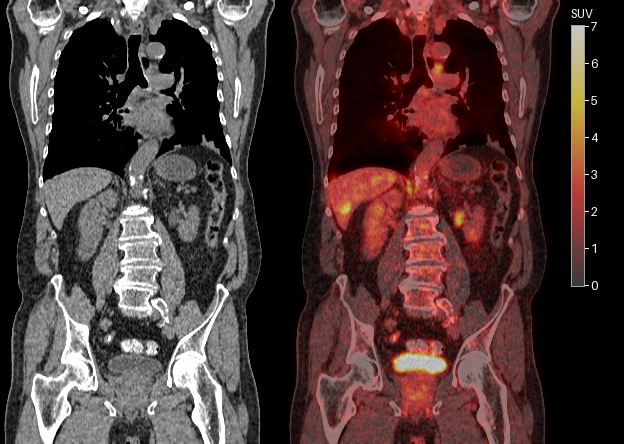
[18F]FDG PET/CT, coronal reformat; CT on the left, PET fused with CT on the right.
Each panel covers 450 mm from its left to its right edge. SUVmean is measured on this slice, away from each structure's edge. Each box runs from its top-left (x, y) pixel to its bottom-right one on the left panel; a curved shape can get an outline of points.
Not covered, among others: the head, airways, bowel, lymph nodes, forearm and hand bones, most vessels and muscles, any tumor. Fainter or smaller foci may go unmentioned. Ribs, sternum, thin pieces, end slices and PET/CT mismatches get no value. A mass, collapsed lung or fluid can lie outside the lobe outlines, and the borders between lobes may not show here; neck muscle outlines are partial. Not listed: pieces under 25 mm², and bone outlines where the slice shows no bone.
The plane lies in the middle of the trunk.
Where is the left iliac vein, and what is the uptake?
At (163, 322) to (173, 338) and (151, 309) to (158, 317); SUVmean 1.5.
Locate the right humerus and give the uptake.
At (27, 0) to (60, 25); SUVmean 0.4.
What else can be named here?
Right upper lobe: (54, 19) to (125, 108); SUVmean 0.5
Right ilium and acetabulum: outline (56, 274) (61, 275) (62, 299) (70, 316) (82, 324) (86, 324) (88, 328) (86, 342) (88, 343) (88, 351) (94, 367) (95, 391) (84, 391) (79, 387) (79, 384) (86, 377) (84, 369) (79, 364) (75, 362) (66, 364) (61, 359) (62, 352) (66, 346) (67, 328) (63, 311) (56, 299) (55, 287) (51, 282) (53, 275); SUVmean 1.0
Right ribs: (87, 11) to (100, 20) and (64, 32) to (70, 38) and (55, 51) to (59, 59) and (51, 69) to (55, 78) and (48, 88) to (53, 96) and (48, 105) to (53, 113) and (45, 124) to (51, 134) and (43, 146) to (47, 156) and (38, 174) to (42, 186) and (40, 206) to (44, 214) and (51, 230) to (55, 237)
Left inferior pubic (ischiopubic) ramus: (147, 401) to (156, 413)
Left femur: (173, 356) to (224, 443); SUVmean 0.7
Stomach: (155, 154) to (194, 181); SUVmean 1.2
Urinary bladder: (108, 354) to (160, 374); peak above SUV 7, the top of the scale
Right gluteus medius: (24, 285) to (55, 377); SUVmean 0.8
Left upper lobe: (150, 19) to (217, 119); SUVmean 0.5
Left scapula: (234, 77) to (240, 115) and (225, 21) to (233, 23)
Right gluteus minimus: (40, 317) to (66, 372); SUVmean 1.0
Left iliopsoas: (173, 298) to (215, 334); SUVmean 0.7
Left ilium and acetabulum: outline (217, 283) (220, 283) (227, 290) (227, 295) (213, 318) (206, 335) (202, 347) (204, 359) (202, 362) (193, 361) (192, 359) (181, 362) (175, 371) (176, 381) (179, 385) (171, 385) (169, 387) (167, 385) (167, 371) (169, 370) (169, 363) (174, 350) (181, 337) (190, 332) (195, 326) (198, 326) (212, 312) (216, 304); SUVmean 1.1
Right psoas: (93, 225) to (119, 299); SUVmean 1.0
Right inferior pubic (ischiopubic) ramus and ischium: (104, 401) to (115, 415)
Left psoas: (155, 221) to (182, 308); SUVmean 0.9
Left lower lobe: (167, 103) to (231, 162) and (162, 139) to (171, 151); SUVmean 0.5
Left humerus: (217, 0) to (251, 20); SUVmean 0.5
Right clavicle: (79, 7) to (86, 12)
Pancreas: (186, 187) to (194, 192)
Aorta: (129, 139) to (158, 190) and (146, 43) to (165, 57); SUVmean 1.9
Right iliopsoas: (64, 287) to (92, 321); SUVmean 0.8
Left adrenal gland: (155, 178) to (162, 184)
Left gluteus minimus: (206, 318) to (221, 374); SUVmean 1.0
Left clavicle: (184, 2) to (192, 10)
Pulmonary artery: (151, 75) to (168, 87); SUVmean 2.1
Right adrenal gland: (111, 178) to (118, 184)
Left gluteus medius: (221, 300) to (236, 372); SUVmean 0.8
Right kidney: (78, 189) to (117, 259); SUVmean 2.6
Right femur: (31, 360) to (88, 443); SUVmean 0.7
Right lower lobe: (43, 97) to (136, 179); SUVmean 0.6
Right scapula: (30, 66) to (37, 123) and (39, 24) to (53, 33); SUVmean 0.9
Vertebrae (parts of 7 levels): (115, 0) to (149, 8) and (124, 9) to (143, 20) and (122, 204) to (145, 214) and (119, 217) to (152, 239) and (119, 242) to (157, 263) and (120, 266) to (160, 286) and (116, 285) to (156, 310); SUVmean 2.1
Left iliac artery: (153, 298) to (171, 321); SUVmean 2.1
Left atrium: (130, 103) to (165, 130); SUVmean 2.1
Left kidney: (177, 204) to (199, 243); SUVmean 2.3
Left ribs: (173, 13) to (185, 21) and (200, 26) to (207, 35) and (210, 43) to (216, 51) and (216, 56) to (220, 65) and (217, 73) to (222, 80) and (217, 90) to (222, 100) and (219, 112) to (225, 125) and (225, 135) to (229, 145) and (232, 167) to (235, 177) and (233, 208) to (237, 218) and (224, 238) to (226, 241)
Portal and splenic vein: (177, 187) to (180, 190)
Liver: (45, 167) to (111, 228); SUVmean 2.6
On PET there is increased uptake at (170, 214) to (177, 224), in or next to the left kidney (peak SUV 5.1 in this picture). On PET there is increased uptake at (92, 206) to (95, 209), in or next to the right kidney (peak SUV 4.0 in this picture).
Focal uptake in the chest, left of the midline, next to the pulmonary artery, at (150, 64) to (155, 74): peak SUV 4.8 in this picture.
Further areas of uptake in the abdomen or pelvis: (55, 204) to (64, 213) and (122, 187) to (125, 190); highest among them: peak SUV 5.9 in this picture.